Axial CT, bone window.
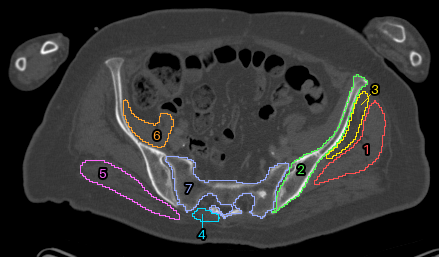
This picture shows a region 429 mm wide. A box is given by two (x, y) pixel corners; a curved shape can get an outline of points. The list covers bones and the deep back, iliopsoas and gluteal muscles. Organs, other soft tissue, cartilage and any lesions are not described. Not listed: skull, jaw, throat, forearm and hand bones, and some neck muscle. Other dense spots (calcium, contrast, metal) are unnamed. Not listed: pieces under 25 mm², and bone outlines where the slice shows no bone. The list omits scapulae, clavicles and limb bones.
Pelvis.
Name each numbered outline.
1: left gluteus medius
2: left hip bone
3: left gluteus minimus
4: right deep back muscles
5: right gluteus maximus
6: right iliopsoas
7: sacrum
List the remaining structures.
Right hip bone: outline (111, 57) (122, 59) (119, 76) (125, 122) (142, 142) (165, 154) (164, 162) (170, 170) (176, 206) (155, 192) (139, 147) (115, 119) (114, 85) (105, 64) (105, 60)
Left deep back muscles: (237, 216)-(247, 221)
Left gluteus maximus: outline (365, 174) (375, 177) (378, 185) (370, 195) (316, 210) (290, 223) (283, 221) (282, 217) (291, 208) (312, 194)
Right gluteus medius: outline (92, 85) (98, 87) (101, 94) (99, 113) (105, 127) (141, 159) (145, 176) (111, 156) (83, 152) (77, 146) (82, 97)
Right gluteus minimus: outline (105, 74) (110, 80) (111, 112) (125, 138) (111, 129) (103, 112) (102, 79)
Left iliopsoas: outline (346, 87) (347, 101) (332, 135) (310, 152) (297, 152) (286, 136) (286, 120) (291, 116) (301, 116) (305, 130) (316, 127) (333, 112)